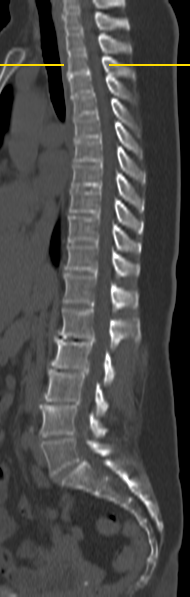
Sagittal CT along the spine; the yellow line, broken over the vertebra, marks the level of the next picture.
The line crosses the T3 vertebral body.
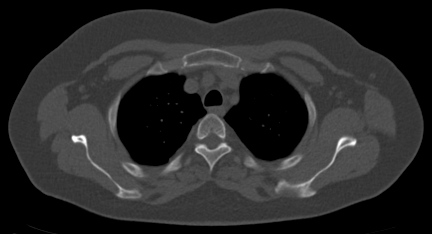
Axial CT, bone window.
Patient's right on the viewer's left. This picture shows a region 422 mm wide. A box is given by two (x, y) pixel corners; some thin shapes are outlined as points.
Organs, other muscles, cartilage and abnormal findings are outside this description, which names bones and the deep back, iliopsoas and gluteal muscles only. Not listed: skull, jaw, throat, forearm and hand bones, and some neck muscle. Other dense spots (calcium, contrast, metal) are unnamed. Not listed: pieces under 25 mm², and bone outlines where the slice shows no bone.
[{"structure": "T3", "location": "(197, 113)-(225, 138) and (195, 142)-(231, 169)"}, {"structure": "left rib 2", "location": "(305, 95)-(314, 126)"}, {"structure": "left rib 3", "location": "(277, 155)-(302, 169)"}, {"structure": "left rib 4", "location": "(244, 155)-(262, 169)"}, {"structure": "right rib 1", "location": "(146, 62)-(164, 74)"}, {"structure": "right rib 2", "location": "(109, 96)-(119, 134)"}, {"structure": "right rib 3", "location": "(123, 162)-(144, 177)"}, {"structure": "right rib 4", "location": "(158, 153)-(182, 174)"}, {"structure": "sternum", "location": "(183, 48)-(240, 67)"}, {"structure": "left scapula", "location": "outline (342, 136) (350, 136) (356, 142) (343, 148) (333, 163) (312, 181) (312, 194) (299, 196) (290, 190) (277, 190) (283, 180) (289, 184) (306, 181) (325, 167)"}, {"structure": "right scapula", "location": "outline (80, 134) (86, 138) (91, 160) (124, 189) (136, 187) (139, 194) (137, 197) (125, 198) (117, 194) (118, 189) (114, 183) (88, 160) (84, 146) (72, 141) (73, 135)"}, {"structure": "left paraspinal muscles", "location": "(217, 158)-(247, 181)"}, {"structure": "right paraspinal muscles", "location": "(177, 158)-(207, 181)"}]